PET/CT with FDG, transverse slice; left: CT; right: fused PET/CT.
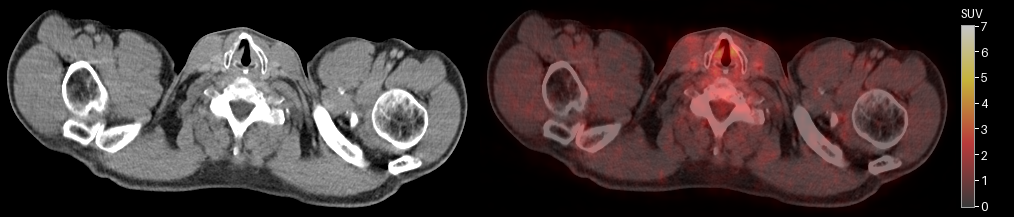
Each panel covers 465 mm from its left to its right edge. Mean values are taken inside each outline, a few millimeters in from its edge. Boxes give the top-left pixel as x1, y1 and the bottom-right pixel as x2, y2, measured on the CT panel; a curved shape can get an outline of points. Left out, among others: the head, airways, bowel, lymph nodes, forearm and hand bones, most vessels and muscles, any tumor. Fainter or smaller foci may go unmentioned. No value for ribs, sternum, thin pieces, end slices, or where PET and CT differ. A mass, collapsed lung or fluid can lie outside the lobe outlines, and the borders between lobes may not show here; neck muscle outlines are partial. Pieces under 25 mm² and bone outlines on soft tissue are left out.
Lower neck.
[{"structure": "left thyroid lobe", "location": "x1=264 y1=63 x2=274 y2=77"}, {"structure": "right thyroid lobe", "location": "x1=214 y1=55 x2=221 y2=65"}, {"structure": "left deep back muscles (part)", "location": "x1=246 y1=125 x2=274 y2=160", "uptake": "SUVmean 1.0"}, {"structure": "right deep back muscles (part)", "location": "x1=197 y1=119 x2=228 y2=155", "uptake": "SUVmean 0.8"}, {"structure": "left clavicle", "location": "outline 317,105 324,109 337,131 361,150 362,165 341,156 324,139 314,117", "uptake": "SUVmean 0.7"}, {"structure": "right clavicle", "location": "x1=95 y1=123 x2=141 y2=151", "uptake": "SUVmean 0.8"}, {"structure": "left humerus", "location": "x1=372 y1=89 x2=427 y2=149", "uptake": "SUVmean 0.5"}, {"structure": "right humerus", "location": "x1=62 y1=60 x2=107 y2=118", "uptake": "SUVmean 0.6"}, {"structure": "left scapula", "location": "x1=389 y1=154 x2=419 y2=174 and x1=350 y1=113 x2=357 y2=126", "uptake": "SUVmean 0.5"}, {"structure": "right scapula", "location": "x1=63 y1=115 x2=99 y2=144", "uptake": "SUVmean 0.4"}, {"structure": "vertebrae (parts of two levels)", "location": "outline 229,85 241,90 253,87 262,93 264,99 282,98 282,101 269,103 265,115 248,124 237,138 228,118 212,110 212,98 204,93 211,88 222,94 and x1=264 y1=110 x2=283 y2=124", "uptake": "SUVmean 1.6"}]